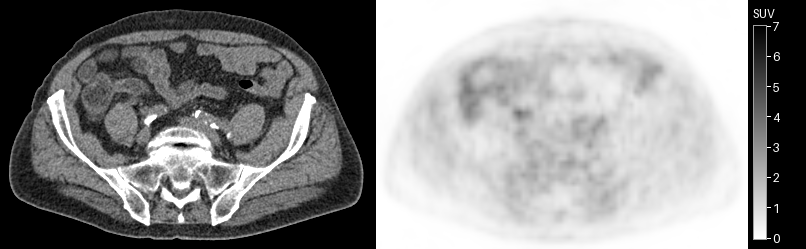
PET/CT with FDG, transverse slice; CT on the left, PET in inverted gray scale on the right.
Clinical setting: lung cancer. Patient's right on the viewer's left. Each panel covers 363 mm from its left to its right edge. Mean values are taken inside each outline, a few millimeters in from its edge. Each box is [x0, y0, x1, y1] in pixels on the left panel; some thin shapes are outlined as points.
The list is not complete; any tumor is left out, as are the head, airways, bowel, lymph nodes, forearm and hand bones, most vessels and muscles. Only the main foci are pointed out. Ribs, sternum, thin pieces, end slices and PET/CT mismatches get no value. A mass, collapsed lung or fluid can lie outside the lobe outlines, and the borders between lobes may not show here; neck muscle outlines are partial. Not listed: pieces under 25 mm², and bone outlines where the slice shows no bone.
Pelvic level.
| Structure | Location | Uptake |
|---|---|---|
| left iliac artery | outline 197,110 223,120 226,123 230,138 223,130 214,129 206,122 196,118 193,114 | - |
| right iliac artery | [142, 105, 166, 124] | - |
| left iliac vein | outline 182,117 192,117 209,125 220,136 220,147 213,144 206,133 182,124 | - |
| right iliac vein | [136, 126, 150, 144] | - |
| left deep back muscles | [187, 202, 207, 222] | SUVmean 0.9 |
| right deep back muscles | [151, 200, 175, 222] | SUVmean 1.0 |
| left gluteus maximus | [236, 188, 318, 222] | SUVmean 0.7 |
| right gluteus maximus | outline 62,186 89,191 110,200 123,210 124,218 114,218 86,202 62,195 57,190 | SUVmean 0.7 |
| left gluteus medius | outline 325,120 332,123 337,136 337,169 324,178 285,185 248,198 248,191 254,185 297,159 313,144 | SUVmean 1.0 |
| right gluteus medius | outline 37,125 44,126 60,150 107,183 118,196 113,198 86,185 37,172 31,159 33,130 | SUVmean 1.0 |
| left gluteus minimus | [310, 106, 318, 138] | - |
| right gluteus minimus | [45, 113, 66, 149] | - |
| left iliacus | [247, 96, 303, 162] | SUVmean 1.1 |
| left psoas | [228, 105, 263, 142] | SUVmean 1.0 |
| right iliacus | outline 70,113 75,113 81,127 105,150 120,154 121,161 105,165 80,149 71,132 | SUVmean 0.8 |
| right psoas | [105, 105, 136, 142] | SUVmean 1.2 |
| left ilium | outline 305,94 315,101 310,106 306,135 300,147 257,179 241,196 229,218 213,224 213,203 239,181 244,166 258,168 267,165 287,147 301,119 | SUVmean 1.6 |
| right ilium | outline 59,90 63,90 64,109 76,145 102,168 115,168 118,175 141,194 147,202 149,224 131,216 125,209 124,199 113,186 62,141 48,104 48,97 | SUVmean 1.5 |
| sacrum | [117, 146, 243, 198] and [161, 188, 198, 207] | SUVmean 1.9 |
| vertebra | [150, 126, 209, 145] | SUVmean 1.7 |